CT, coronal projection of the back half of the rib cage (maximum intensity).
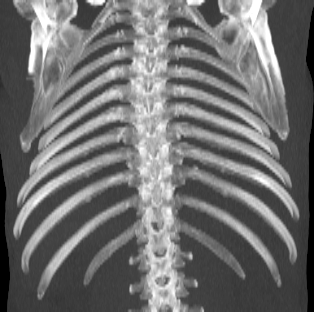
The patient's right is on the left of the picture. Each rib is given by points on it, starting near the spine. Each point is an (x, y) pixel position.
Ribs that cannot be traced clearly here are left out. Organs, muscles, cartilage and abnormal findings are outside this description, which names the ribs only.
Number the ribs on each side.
Right rib 1: (117, 6) (99, 19)
Left rib 1: (175, 3) (198, 13)
Right rib 2: (120, 18) (101, 29) (81, 44)
Left rib 2: (177, 13) (222, 41)
Right rib 3: (122, 36) (102, 42) (80, 57)
Left rib 3: (180, 31) (201, 36) (222, 51)
Right rib 4: (122, 53) (100, 63) (78, 76)
Left rib 4: (181, 51) (201, 56) (221, 65)
Right rib 5: (120, 70) (99, 82) (77, 95)
Left rib 5: (179, 72) (199, 76) (219, 84)
Right rib 6: (119, 91) (98, 101) (78, 114)
Left rib 6: (178, 90) (198, 94) (219, 102)
Right rib 7: (120, 112) (99, 121) (80, 132)
Left rib 7: (178, 108) (199, 112) (220, 123)
Right rib 8: (121, 132) (101, 140) (82, 150)
Left rib 8: (179, 128) (201, 134) (222, 142)
Right rib 9: (124, 154) (104, 160) (84, 169)
Left rib 9: (182, 150) (203, 156) (225, 165)
Right rib 10: (126, 175) (105, 182) (85, 194)
Left rib 10: (184, 173) (205, 177) (227, 188)
Right rib 11: (127, 203) (107, 214) (86, 228)
Left rib 11: (185, 199) (206, 207) (228, 219)
Right rib 12: (128, 234) (109, 249) (90, 270)
Left rib 12: (186, 228) (208, 241) (231, 260)